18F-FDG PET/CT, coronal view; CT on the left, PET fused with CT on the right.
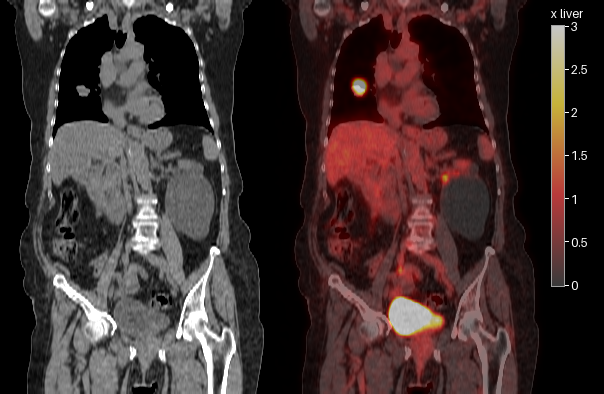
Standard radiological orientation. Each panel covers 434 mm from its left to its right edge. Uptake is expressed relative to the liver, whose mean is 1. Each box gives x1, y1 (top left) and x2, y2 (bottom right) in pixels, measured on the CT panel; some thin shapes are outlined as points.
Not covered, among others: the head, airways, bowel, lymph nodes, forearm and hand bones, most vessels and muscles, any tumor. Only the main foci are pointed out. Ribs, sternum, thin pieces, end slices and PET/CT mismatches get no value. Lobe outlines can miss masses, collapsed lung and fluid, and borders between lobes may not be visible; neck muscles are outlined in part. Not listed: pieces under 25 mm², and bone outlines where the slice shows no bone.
The plane lies in the middle of the trunk.
[{"structure": "left adrenal gland", "location": "x1=151 y1=156 x2=162 y2=168"}, {"structure": "urinary bladder", "location": "x1=114 y1=300 x2=168 y2=334", "uptake": "peak above 3 times the liver's mean, the top of the scale"}, {"structure": "left kidney", "location": "x1=179 y1=159 x2=206 y2=187"}, {"structure": "liver", "location": "x1=51 y1=122 x2=126 y2=183", "uptake": "here 1.0 times the whole liver's mean"}, {"structure": "left lower lobe", "location": "x1=149 y1=84 x2=211 y2=130", "uptake": "mean uptake 0.2 times the liver's"}, {"structure": "right lower lobe", "location": "x1=53 y1=103 x2=107 y2=137", "uptake": "mean uptake 0.3 times the liver's"}, {"structure": "right middle lobe", "location": "x1=57 y1=84 x2=99 y2=112 and x1=93 y1=81 x2=96 y2=87", "uptake": "mean uptake 0.2 times the liver's"}, {"structure": "left upper lobe", "location": "x1=134 y1=16 x2=198 y2=102", "uptake": "mean uptake 0.1 times the liver's"}, {"structure": "right upper lobe", "location": "x1=59 y1=16 x2=115 y2=87", "uptake": "mean uptake 0.1 times the liver's"}, {"structure": "pancreas", "location": "x1=100 y1=169 x2=120 y2=190 and x1=164 y1=150 x2=181 y2=158", "uptake": "mean uptake 0.7 times the liver's"}, {"structure": "spleen", "location": "x1=202 y1=134 x2=217 y2=158", "uptake": "mean uptake 0.6 times the liver's"}, {"structure": "stomach", "location": "x1=141 y1=128 x2=172 y2=149", "uptake": "mean uptake 0.7 times the liver's"}, {"structure": "myocardium", "location": "x1=139 y1=97 x2=164 y2=124"}, {"structure": "left atrium", "location": "x1=122 y1=91 x2=147 y2=115", "uptake": "mean uptake 0.7 times the liver's"}, {"structure": "right atrium", "location": "x1=103 y1=100 x2=124 y2=118", "uptake": "mean uptake 0.7 times the liver's"}, {"structure": "left ventricle", "location": "x1=141 y1=100 x2=156 y2=118"}, {"structure": "aorta", "location": "x1=128 y1=141 x2=151 y2=193 and x1=119 y1=44 x2=143 y2=58", "uptake": "mean uptake 0.7 times the liver's"}, {"structure": "left iliac artery", "location": "outline 159,256 161,260 164,260 165,268 167,269 167,274 170,278 172,278 176,287 172,287 172,285 170,284 166,272 163,271 163,263 160,262"}, {"structure": "right iliac artery", "location": "x1=122 y1=253 x2=127 y2=265"}, {"structure": "left iliac vein", "location": "x1=144 y1=253 x2=162 y2=268"}, {"structure": "left external iliac vein", "location": "x1=171 y1=288 x2=176 y2=296"}, {"structure": "right common iliac vein", "location": "x1=125 y1=241 x2=131 y2=255"}, {"structure": "right iliac vein", "location": "x1=108 y1=291 x2=113 y2=299"}, {"structure": "inferior vena cava", "location": "outline 118,147 121,147 126,183 129,184 131,212 128,212 127,209 122,175 119,174 119,159 121,156 117,155 and x1=112 y1=116 x2=125 y2=137"}, {"structure": "portal and splenic vein", "location": "x1=95 y1=153 x2=104 y2=158"}, {"structure": "pulmonary artery", "location": "x1=116 y1=63 x2=143 y2=83", "uptake": "mean uptake 0.7 times the liver's"}, {"structure": "left gluteus medius", "location": "x1=212 y1=256 x2=233 y2=324", "uptake": "mean uptake 0.2 times the liver's"}, {"structure": "left gluteus minimus", "location": "x1=204 y1=281 x2=217 y2=324"}, {"structure": "right gluteus minimus", "location": "x1=60 y1=291 x2=71 y2=312"}, {"structure": "left iliopsoas", "location": "outline 165,216 171,225 173,234 176,235 176,240 180,247 184,277 188,278 191,272 194,272 201,263 206,263 205,271 195,287 189,290 188,293 183,293 176,281 172,280 166,268 161,240 161,225", "uptake": "mean uptake 0.2 times the liver's"}, {"structure": "right iliopsoas", "location": "outline 116,247 119,247 118,255 112,277 107,285 104,309 103,312 98,312 88,299 85,299 84,296 74,290 74,285 76,288 81,288 82,291 96,291 103,269 and x1=74 y1=335 x2=88 y2=355", "uptake": "mean uptake 0.3 times the liver's"}, {"structure": "left ilium and acetabulum", "location": "outline 212,247 217,247 219,252 214,256 213,265 208,272 204,288 203,309 206,313 206,321 198,321 197,318 188,321 185,325 185,330 190,335 190,340 185,340 184,337 177,337 180,316 186,297 209,268", "uptake": "mean uptake 0.3 times the liver's"}, {"structure": "left inferior pubic (ischiopubic) ramus", "location": "x1=157 y1=350 x2=165 y2=362"}, {"structure": "right ilium and acetabulum", "location": "outline 55,275 63,275 66,284 77,294 80,294 81,297 84,297 85,300 88,300 94,310 99,310 100,313 107,313 113,319 115,322 113,334 105,334 103,328 96,321 93,321 92,318 87,318 80,302 76,302 60,287 55,287 53,284", "uptake": "mean uptake 0.4 times the liver's"}, {"structure": "right pubic bone", "location": "x1=130 y1=347 x2=135 y2=359"}, {"structure": "left clavicle", "location": "x1=166 y1=3 x2=172 y2=12"}, {"structure": "right clavicle", "location": "x1=87 y1=3 x2=92 y2=8"}, {"structure": "left femur", "location": "x1=184 y1=316 x2=235 y2=393", "uptake": "mean uptake 0.2 times the liver's"}, {"structure": "right femur", "location": "x1=85 y1=319 x2=102 y2=340", "uptake": "mean uptake 0.2 times the liver's"}, {"structure": "right humerus", "location": "x1=39 y1=0 x2=54 y2=15"}, {"structure": "vertebrae (parts of four levels)", "location": "x1=124 y1=0 x2=132 y2=5 and x1=138 y1=200 x2=156 y2=218 and x1=133 y1=222 x2=156 y2=243 and x1=134 y1=244 x2=151 y2=252", "uptake": "mean uptake 0.6 times the liver's"}, {"structure": "right ribs", "location": "x1=84 y1=19 x2=93 y2=27 and x1=69 y1=31 x2=73 y2=37 and x1=61 y1=50 x2=64 y2=55 and x1=57 y1=69 x2=59 y2=74 and x1=56 y1=84 x2=58 y2=90 and x1=55 y1=100 x2=57 y2=105 and x1=51 y1=119 x2=54 y2=124 and x1=49 y1=138 x2=52 y2=146 and x1=47 y1=163 x2=49 y2=171 and x1=48 y1=191 x2=51 y2=196"}, {"structure": "left ribs", "location": "x1=166 y1=19 x2=174 y2=24 and x1=185 y1=28 x2=190 y2=33 and x1=194 y1=44 x2=197 y2=49 and x1=198 y1=59 x2=201 y2=65 and x1=199 y1=75 x2=202 y2=80 and x1=201 y1=84 x2=204 y2=93 and x1=204 y1=103 x2=208 y2=108 and x1=209 y1=119 x2=213 y2=127 and x1=217 y1=141 x2=220 y2=149 and x1=221 y1=166 x2=223 y2=171 and x1=223 y1=188 x2=225 y2=193"}]
A focus of increased uptake lies in the right lung field, in or next to the right upper lobe, at x1=77 y1=78 x2=91 y2=93; peak above 3 times the liver's mean, the top of the scale.